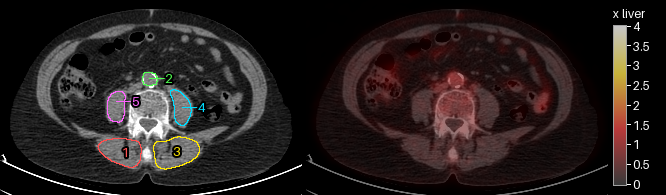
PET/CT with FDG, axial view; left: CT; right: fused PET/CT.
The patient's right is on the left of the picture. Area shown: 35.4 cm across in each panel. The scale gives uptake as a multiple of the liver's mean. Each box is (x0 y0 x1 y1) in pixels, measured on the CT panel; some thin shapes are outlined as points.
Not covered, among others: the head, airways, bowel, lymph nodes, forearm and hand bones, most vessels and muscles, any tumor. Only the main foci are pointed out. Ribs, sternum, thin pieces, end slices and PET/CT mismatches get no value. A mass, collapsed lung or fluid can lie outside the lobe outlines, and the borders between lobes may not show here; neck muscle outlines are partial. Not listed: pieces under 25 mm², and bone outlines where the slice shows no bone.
Abdomen.
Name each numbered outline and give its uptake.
1: right deep back muscles, mean uptake 0.3 times the liver's
2: aorta
3: left deep back muscles, mean uptake 0.2 times the liver's
4: left psoas, mean uptake 0.3 times the liver's
5: right psoas, mean uptake 0.3 times the liver's
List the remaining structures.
Inferior vena cava: (129 82 141 90)
Vertebrae (parts of two levels): (126 90 175 138) and (143 148 150 159); mean uptake 0.7 times the liver's